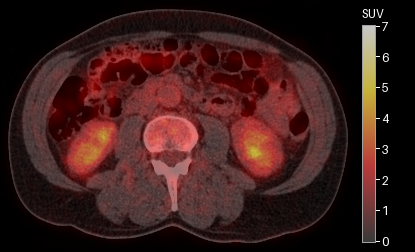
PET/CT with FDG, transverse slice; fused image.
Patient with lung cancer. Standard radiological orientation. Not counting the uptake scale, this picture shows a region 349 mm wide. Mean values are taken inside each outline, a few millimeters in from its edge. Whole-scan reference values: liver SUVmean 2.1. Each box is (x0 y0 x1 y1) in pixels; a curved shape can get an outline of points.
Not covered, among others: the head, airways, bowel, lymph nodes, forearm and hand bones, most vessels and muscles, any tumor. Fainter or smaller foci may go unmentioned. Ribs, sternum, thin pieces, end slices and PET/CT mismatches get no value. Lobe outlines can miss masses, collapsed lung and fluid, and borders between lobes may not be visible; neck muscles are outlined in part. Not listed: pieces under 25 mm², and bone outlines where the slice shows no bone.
Abdomen.
| Structure | Location | Uptake |
|---|---|---|
| left kidney | (232 120 282 173) | SUVmean 2.9, above the liver |
| right kidney | (69 121 115 171) | SUVmean 3.2, above the liver |
| aorta | (156 88 180 107) | SUVmean 1.8, similar to the liver |
| inferior vena cava | (139 97 155 113) | - |
| left deep back muscles | (181 172 240 224) | SUVmean 0.7 |
| right deep back muscles | (101 175 168 222) | SUVmean 0.6 |
| left psoas | (201 117 226 160) | SUVmean 0.6 |
| right psoas | (115 117 142 164) | SUVmean 0.8 |
| vertebra | (144 115 197 151) and outline 186,160 189,160 186,173 179,173 175,180 175,210 172,210 166,175 156,173 153,161 156,165 158,161 174,168 | SUVmean 2.2 |
Increased uptake in or close to the left kidney lies at (249 146 260 157); peak SUV 5.3 in this picture. Increased uptake in or close to the right kidney lies at (101 133 105 140); peak SUV 4.5 in this picture.